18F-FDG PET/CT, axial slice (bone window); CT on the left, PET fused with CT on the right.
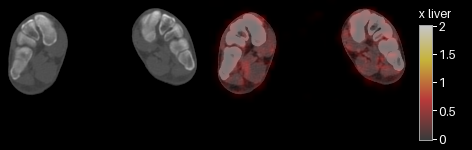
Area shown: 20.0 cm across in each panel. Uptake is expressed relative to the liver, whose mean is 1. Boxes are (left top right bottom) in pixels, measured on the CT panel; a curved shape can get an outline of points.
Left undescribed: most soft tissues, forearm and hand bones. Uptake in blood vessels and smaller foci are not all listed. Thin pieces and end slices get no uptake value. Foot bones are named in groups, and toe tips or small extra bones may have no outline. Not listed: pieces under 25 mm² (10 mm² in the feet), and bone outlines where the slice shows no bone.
Ankle or foot level.
On this slice:
Left tarsal and metatarsal bones: (141 11 193 69); mean uptake 0.1 times the liver's
Right tarsal and metatarsal bones: (11 14 56 78); mean uptake 0.1 times the liver's